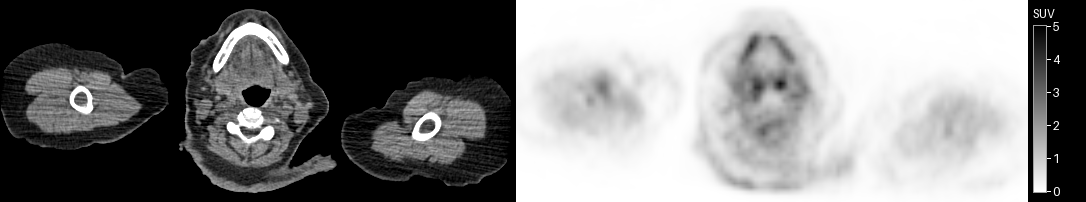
PET/CT with FDG, axial slice; left: CT; right: PET, darker meaning more uptake.
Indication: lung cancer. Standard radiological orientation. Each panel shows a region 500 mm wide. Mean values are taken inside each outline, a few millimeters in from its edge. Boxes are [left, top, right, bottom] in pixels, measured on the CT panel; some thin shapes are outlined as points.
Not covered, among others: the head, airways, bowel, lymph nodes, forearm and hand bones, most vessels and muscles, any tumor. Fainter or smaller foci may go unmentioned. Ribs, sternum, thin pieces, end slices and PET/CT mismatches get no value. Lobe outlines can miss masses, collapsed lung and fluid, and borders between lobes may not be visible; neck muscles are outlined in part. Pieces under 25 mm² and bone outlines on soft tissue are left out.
Level of the middle cervical spine.
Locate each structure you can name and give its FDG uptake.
| Structure | Location | Uptake |
|---|---|---|
| left humerus | [412, 112, 441, 141] | SUVmean 1.2 |
| right humerus | [70, 86, 92, 113] | SUVmean 1.6 |
| cervical vertebrae (parts of two levels) | [243, 107, 260, 118] and [238, 113, 250, 126] and [254, 118, 262, 126] and outline 230,122 248,139 257,136 267,127 272,128 273,134 270,138 260,137 254,141 248,141 228,129 | - |
A focus of increased uptake lies at the level of the middle of the neck, left of the midline, in front of the spine, at [260, 80, 268, 88]; peak SUV 4.7 in this picture. Focal uptake at the level of the middle of the neck, near the midline, in front of the spine, at [238, 84, 244, 89]: peak SUV 4.0 in this picture.